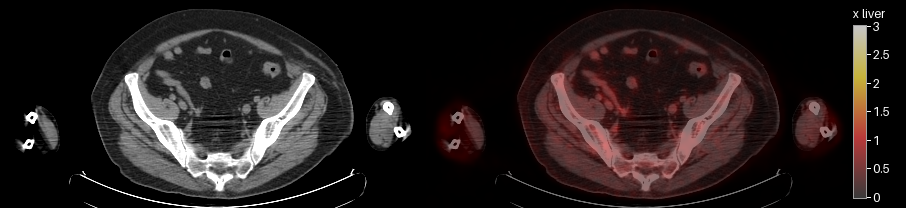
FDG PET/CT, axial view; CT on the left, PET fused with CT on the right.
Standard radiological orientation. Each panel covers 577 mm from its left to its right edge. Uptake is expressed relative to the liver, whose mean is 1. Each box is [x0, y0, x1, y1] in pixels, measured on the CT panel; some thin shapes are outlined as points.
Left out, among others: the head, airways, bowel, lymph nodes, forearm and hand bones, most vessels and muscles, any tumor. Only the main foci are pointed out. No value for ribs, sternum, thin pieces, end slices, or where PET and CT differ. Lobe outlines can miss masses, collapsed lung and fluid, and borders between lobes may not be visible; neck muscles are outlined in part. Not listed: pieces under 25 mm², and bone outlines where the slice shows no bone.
The slice passes through the pelvis.
The left iliac artery is at [254, 96, 258, 101]. The right iliac artery is at [170, 94, 175, 99]. Left iliac vein: [242, 104, 250, 113]. Right iliac vein: [178, 101, 186, 109]. The left deep back muscles are at [229, 180, 237, 186]. Right deep back muscles at [198, 176, 212, 185]. Left gluteus maximus outline 313,129 317,133 316,143 305,157 260,184 254,186 249,184 248,179 254,172 275,161: mean uptake 0.3 times the liver's. The right gluteus maximus is at outline 122,132 129,134 145,148 165,160 180,166 188,175 191,185 178,184 136,165 120,147 119,136, mean uptake 0.3 times the liver's. Left gluteus medius outline 318,93 322,94 324,101 320,115 297,143 278,150 278,145 312,111: mean uptake 0.3 times the liver's. The right gluteus medius is at outline 112,97 117,99 120,110 128,121 158,144 159,148 135,137 114,118 110,110, mean uptake 0.4 times the liver's. Left gluteus minimus, outline 312,86 315,88 315,95 310,110 299,122 285,131 286,123 299,110 307,91, mean uptake 0.3 times the liver's. Right gluteus minimus outline 124,88 135,112 152,130 152,136 134,123 124,111 121,101 121,92: mean uptake 0.4 times the liver's. Left iliopsoas [256, 78, 300, 117]: mean uptake 0.3 times the liver's. The right iliopsoas is at [140, 87, 177, 120], mean uptake 0.4 times the liver's. Left ilium, outline 304,73 314,77 313,83 305,93 298,110 283,124 275,140 255,163 252,150 261,123 277,115 288,104 299,88, mean uptake 0.4 times the liver's. Right ilium outline 132,73 137,75 136,85 146,107 158,118 171,122 177,129 184,150 182,163 160,141 153,128 136,112 131,92 125,81 125,77: mean uptake 0.5 times the liver's. Sacrum outline 181,133 182,138 199,160 205,160 210,154 216,153 228,154 232,159 238,160 251,147 251,169 242,178 237,176 235,165 228,166 226,172 231,177 223,183 222,189 216,189 216,183 205,172 193,176 188,170: mean uptake 0.4 times the liver's.